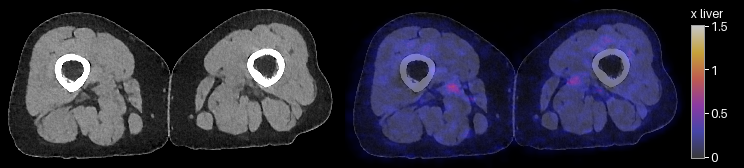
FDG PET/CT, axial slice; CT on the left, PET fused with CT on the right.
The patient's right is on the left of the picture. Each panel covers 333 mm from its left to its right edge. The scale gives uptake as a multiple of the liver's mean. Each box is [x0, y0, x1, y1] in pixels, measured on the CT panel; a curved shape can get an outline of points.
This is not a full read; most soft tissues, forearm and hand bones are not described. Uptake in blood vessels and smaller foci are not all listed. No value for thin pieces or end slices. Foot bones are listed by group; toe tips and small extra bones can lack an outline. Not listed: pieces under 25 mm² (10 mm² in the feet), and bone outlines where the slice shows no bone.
Thigh level.
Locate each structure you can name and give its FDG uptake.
Left femur, [248, 48, 285, 87], about 0.1 x liver. The right femur is at [54, 52, 90, 91], about 0.1 x liver.